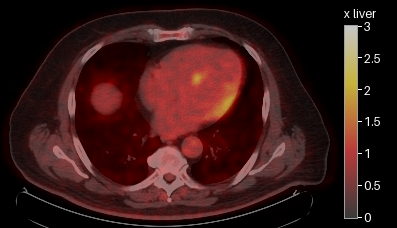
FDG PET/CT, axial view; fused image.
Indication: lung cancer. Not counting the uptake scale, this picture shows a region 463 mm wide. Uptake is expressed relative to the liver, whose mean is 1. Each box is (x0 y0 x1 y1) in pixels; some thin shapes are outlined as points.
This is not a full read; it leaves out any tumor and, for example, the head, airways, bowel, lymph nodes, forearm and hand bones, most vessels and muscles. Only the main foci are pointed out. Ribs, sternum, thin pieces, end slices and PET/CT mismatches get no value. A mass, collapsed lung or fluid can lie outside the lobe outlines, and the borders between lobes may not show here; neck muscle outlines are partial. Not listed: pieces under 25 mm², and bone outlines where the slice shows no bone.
Lower chest and upper abdomen.
Outlined structures:
- Liver: (93 87 116 109)
- Left lower lobe: (192 98 262 183); mean uptake 0.4 times the liver's
- Right lower lobe: (75 88 160 184); mean uptake 0.4 times the liver's
- Right middle lobe: (77 43 147 98); mean uptake 0.3 times the liver's
- Left upper lobe: outline 241,48 247,51 258,66 262,97 244,101 224,116 241,96 247,83 248,66 244,61 and (229 42 237 47) and (217 38 227 40)
- Myocardium: outline 216,50 233,53 239,60 241,75 236,93 228,106 218,116 206,119 204,115 215,109 230,89 235,73 232,60 224,55 216,55 205,64 193,82 188,84 181,82 205,56; mean uptake 1.4 times the liver's
- Left atrium: (153 98 202 134); mean uptake 0.9 times the liver's
- Right atrium: (138 68 169 108); mean uptake 0.8 times the liver's
- Left ventricle: (179 56 234 114); mean uptake 1.0 times the liver's
- Right ventricle: (159 45 213 83); mean uptake 0.8 times the liver's
- Aorta: (182 136 203 157); mean uptake 0.9 times the liver's
- Left deep back muscles: (173 188 202 201); mean uptake 0.5 times the liver's
- Right deep back muscles: (136 188 165 202); mean uptake 0.6 times the liver's
- Left scapula: outline 282,143 284,144 284,150 281,154 272,158 260,170 253,174 249,174 250,171 255,170 265,164 271,158 277,147
- Right scapula: outline 55,146 57,146 72,160 78,169 87,177 79,174 67,159 57,156 53,151
- Sternum: (155 29 185 41)
- Vertebrae (parts of two levels): (154 148 178 162) and (164 167 178 173) and (156 171 165 184) and (173 173 180 184) and (155 182 182 195)
- Right ribs: (81 45 100 63) and (69 92 74 116) and outline 74,139 79,142 86,155 90,163 92,174 82,161 76,149 and outline 155,170 157,170 158,175 150,184 134,190 126,189 144,181
- Left ribs: (245 45 261 65) and (262 92 268 121) and outline 254,154 256,154 256,156 248,171 235,184 231,184 and (180 165 199 187)